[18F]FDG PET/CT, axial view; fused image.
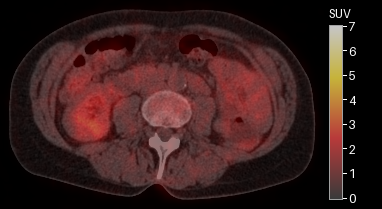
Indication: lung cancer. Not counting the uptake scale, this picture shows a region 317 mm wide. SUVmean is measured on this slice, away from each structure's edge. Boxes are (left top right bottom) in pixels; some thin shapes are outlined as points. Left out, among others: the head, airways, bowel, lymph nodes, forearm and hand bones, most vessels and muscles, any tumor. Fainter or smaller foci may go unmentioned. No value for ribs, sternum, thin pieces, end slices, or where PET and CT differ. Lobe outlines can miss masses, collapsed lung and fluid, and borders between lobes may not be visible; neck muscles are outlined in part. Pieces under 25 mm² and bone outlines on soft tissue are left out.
The slice passes through the abdomen.
Right kidney (62 84 109 140): SUVmean about 2.1. Aorta, (167 73 186 89), SUVmean about 0.9. The inferior vena cava is at (146 81 163 91). Left deep back muscles (169 147 223 186): SUVmean about 0.8. Right deep back muscles, (93 145 155 183), SUVmean about 0.7. Left psoas (193 96 212 135): SUVmean about 0.9. The right psoas is at (113 96 138 132), SUVmean about 0.9. Vertebra, (141 92 191 126) and outline 155,136 162,142 178,139 177,148 170,151 165,158 160,177 158,177 158,152 149,144 149,139, SUVmean about 1.3.